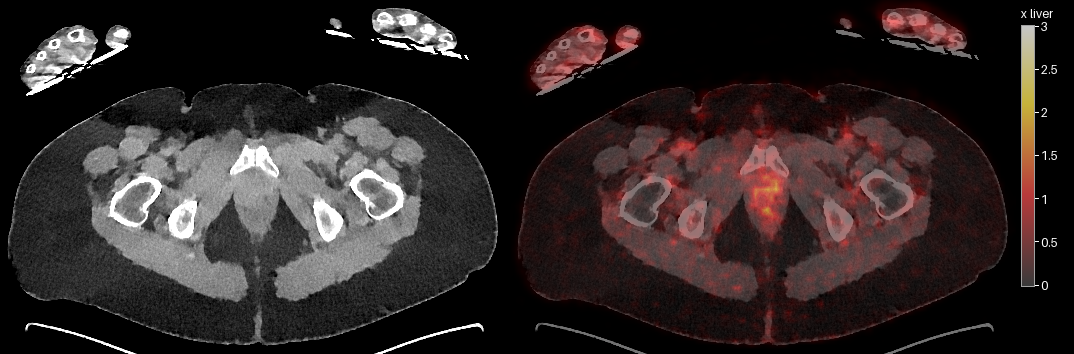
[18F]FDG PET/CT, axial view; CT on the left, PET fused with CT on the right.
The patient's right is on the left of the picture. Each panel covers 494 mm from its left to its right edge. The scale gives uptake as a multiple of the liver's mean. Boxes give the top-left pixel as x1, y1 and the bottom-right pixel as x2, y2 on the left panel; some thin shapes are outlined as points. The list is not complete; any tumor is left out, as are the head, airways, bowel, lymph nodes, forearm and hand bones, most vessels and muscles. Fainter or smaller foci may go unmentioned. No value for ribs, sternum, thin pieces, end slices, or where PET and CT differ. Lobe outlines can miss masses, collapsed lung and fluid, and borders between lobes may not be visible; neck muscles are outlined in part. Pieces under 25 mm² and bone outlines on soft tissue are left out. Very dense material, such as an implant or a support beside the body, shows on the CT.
Pelvic level.
Left gluteus maximus outline 405,215 413,219 410,232 376,262 296,299 289,299 281,292 280,272 284,267 315,250 333,246: mean uptake 0.2 times the liver's. Right gluteus maximus, x1=103 y1=224 x2=243 y2=299, mean uptake 0.3 times the liver's. Left iliopsoas at x1=349 y1=153 x2=365 y2=169. Right iliopsoas, x1=144 y1=155 x2=165 y2=174, mean uptake 0.2 times the liver's. Left ischium x1=313 y1=201 x2=343 y2=240: mean uptake 0.4 times the liver's. Left pubic body, x1=256 y1=145 x2=278 y2=179, mean uptake 0.5 times the liver's. Right ischium, x1=167 y1=200 x2=195 y2=239, mean uptake 0.4 times the liver's. Right pubic bone x1=229 y1=145 x2=254 y2=176: mean uptake 0.5 times the liver's. Left femur, x1=350 y1=169 x2=403 y2=219, mean uptake 0.2 times the liver's. Right femur x1=109 y1=175 x2=162 y2=227: mean uptake 0.1 times the liver's.